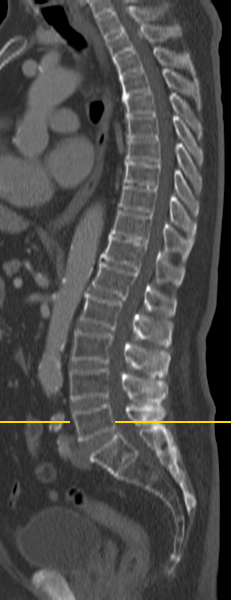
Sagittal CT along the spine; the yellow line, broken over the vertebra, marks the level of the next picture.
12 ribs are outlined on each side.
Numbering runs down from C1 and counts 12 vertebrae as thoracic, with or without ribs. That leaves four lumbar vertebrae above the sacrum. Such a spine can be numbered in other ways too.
The slice is at L4.
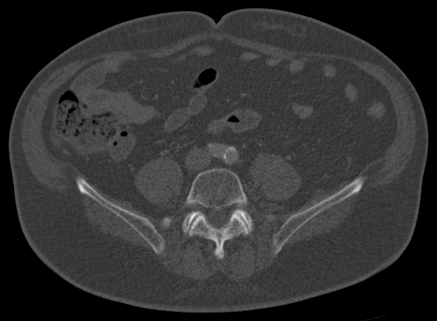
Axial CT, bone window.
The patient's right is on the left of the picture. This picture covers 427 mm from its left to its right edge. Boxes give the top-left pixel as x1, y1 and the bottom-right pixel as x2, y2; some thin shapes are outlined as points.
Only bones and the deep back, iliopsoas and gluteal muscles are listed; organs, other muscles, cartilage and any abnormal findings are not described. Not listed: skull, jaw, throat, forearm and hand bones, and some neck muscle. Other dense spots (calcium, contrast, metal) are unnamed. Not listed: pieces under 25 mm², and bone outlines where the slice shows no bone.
[{"structure": "L4 vertebra", "location": "x1=186 y1=168 x2=246 y2=209 and x1=189 y1=215 x2=248 y2=258"}, {"structure": "left ilium", "location": "outline 359,176 364,176 360,191 302,224 275,255 273,235 290,216 334,195"}, {"structure": "right ilium", "location": "outline 77,176 107,201 148,219 163,239 162,253 155,252 122,218 88,195 81,194 75,183"}, {"structure": "sacrum", "location": "x1=163 y1=218 x2=171 y2=226 and x1=267 y1=215 x2=274 y2=220"}, {"structure": "left deep back muscles", "location": "x1=228 y1=234 x2=268 y2=276"}, {"structure": "right deep back muscles", "location": "x1=168 y1=231 x2=211 y2=276"}, {"structure": "left gluteus medius", "location": "x1=291 y1=202 x2=356 y2=242"}, {"structure": "right gluteus medius", "location": "outline 82,197 127,223 141,237 141,246 134,246 94,224 83,212"}, {"structure": "left psoas", "location": "x1=251 y1=154 x2=298 y2=199"}, {"structure": "right psoas", "location": "x1=137 y1=159 x2=181 y2=201"}]